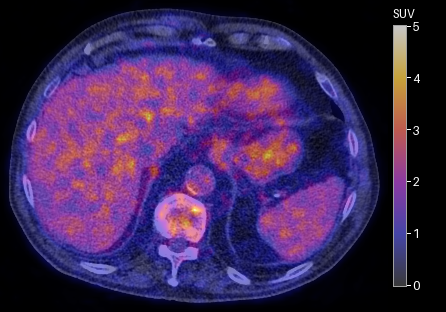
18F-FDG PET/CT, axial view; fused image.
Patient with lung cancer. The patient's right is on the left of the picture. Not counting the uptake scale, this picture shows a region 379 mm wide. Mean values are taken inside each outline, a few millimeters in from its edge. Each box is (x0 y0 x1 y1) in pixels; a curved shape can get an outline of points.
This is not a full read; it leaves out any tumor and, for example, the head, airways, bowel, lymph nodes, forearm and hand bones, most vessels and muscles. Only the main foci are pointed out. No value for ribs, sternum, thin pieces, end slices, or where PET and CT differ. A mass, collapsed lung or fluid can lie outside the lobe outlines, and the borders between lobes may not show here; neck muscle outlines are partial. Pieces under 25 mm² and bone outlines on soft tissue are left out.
Abdomen.
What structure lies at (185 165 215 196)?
Aorta, SUVmean about 1.9, similar to the liver.
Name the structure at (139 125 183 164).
Inferior vena cava, SUVmean about 1.9, similar to the liver.
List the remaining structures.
Right deep back muscles: (122 259 167 282); SUVmean about 0.6
Right ventricle: (235 77 289 110); SUVmean about 3.0, above the liver
Spleen: (256 177 343 259); SUVmean about 2.1, similar to the liver
Left ribs: (316 74 337 98) and (348 131 357 156) and (341 192 355 221) and (271 263 311 282) and (227 266 249 282)
Left upper lobe: (333 105 341 118)
Vertebra: (155 194 206 242) and outline 164,249 178,254 187,249 191,255 194,255 197,249 197,258 182,259 177,266 174,276 177,282 175,285 168,282 173,276 173,263 167,256 159,253; SUVmean about 2.6
Liver: (30 56 212 250); SUVmean about 2.2
Right ribs: (44 77 58 96) and (27 122 35 141) and (24 176 33 207) and (82 263 117 273)
Left deep back muscles: (181 263 227 290); SUVmean about 0.8
Stomach: (230 126 301 184); SUVmean about 2.6; within 1 cm of its outline or inside it: peak SUV 4.1 in this picture